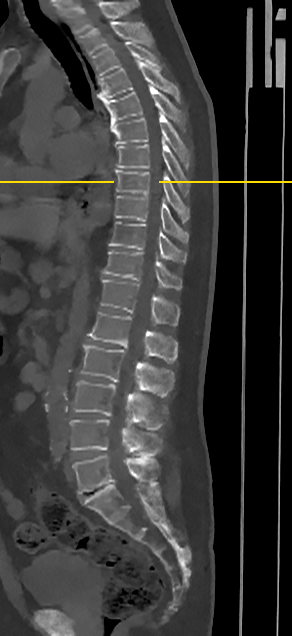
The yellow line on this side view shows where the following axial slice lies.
The line crosses the T8 vertebral body.
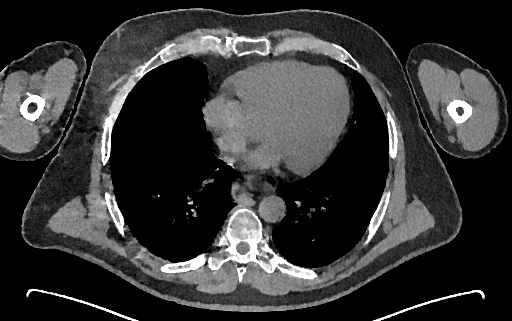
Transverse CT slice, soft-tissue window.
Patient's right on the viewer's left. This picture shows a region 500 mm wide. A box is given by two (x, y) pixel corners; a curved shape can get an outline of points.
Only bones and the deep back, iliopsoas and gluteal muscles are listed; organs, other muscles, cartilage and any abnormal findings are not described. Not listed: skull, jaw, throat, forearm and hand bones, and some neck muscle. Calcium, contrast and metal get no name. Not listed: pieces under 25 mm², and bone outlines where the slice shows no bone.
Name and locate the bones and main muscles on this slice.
Anatomy:
Part of T7: (238, 268)-(244, 281)
T8 vertebra: (209, 209)-(275, 273)
Left 5th rib: (341, 50)-(359, 69)
Left 6th rib: (388, 112)-(396, 156)
Left 7th rib: outline (388, 192) (390, 194) (382, 219) (366, 242) (371, 231) (369, 224) (375, 210) (383, 195)
Left 8th rib: outline (264, 242) (279, 258) (294, 266) (313, 271) (316, 276) (309, 279) (280, 270) (262, 248)
Right 5th rib: (140, 49)-(167, 74)
Right 6th rib: (101, 115)-(111, 163)
Right 7th rib: (106, 192)-(122, 234)
Right 8th rib: (161, 252)-(210, 271) and (213, 237)-(224, 249)
Sternum: (234, 37)-(269, 55)
Left humerus: (448, 99)-(472, 122)
Right humerus: (20, 94)-(45, 119)
Left deep back muscles: (246, 266)-(294, 291)
Right deep back muscles: (191, 264)-(236, 288)